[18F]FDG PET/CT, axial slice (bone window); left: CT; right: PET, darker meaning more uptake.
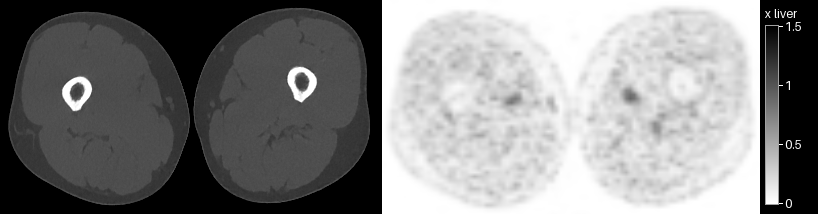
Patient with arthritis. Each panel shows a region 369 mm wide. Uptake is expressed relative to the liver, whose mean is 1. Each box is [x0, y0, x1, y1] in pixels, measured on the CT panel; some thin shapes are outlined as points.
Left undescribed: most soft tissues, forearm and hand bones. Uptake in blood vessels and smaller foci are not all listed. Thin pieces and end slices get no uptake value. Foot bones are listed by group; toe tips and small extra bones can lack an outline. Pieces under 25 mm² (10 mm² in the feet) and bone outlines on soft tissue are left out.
Thighs.
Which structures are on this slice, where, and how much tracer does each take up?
Outlined structures:
- Left femur: [288, 64, 317, 102]; mean uptake 0.1 times the liver's
- Right femur: [62, 73, 91, 111]; mean uptake 0.1 times the liver's